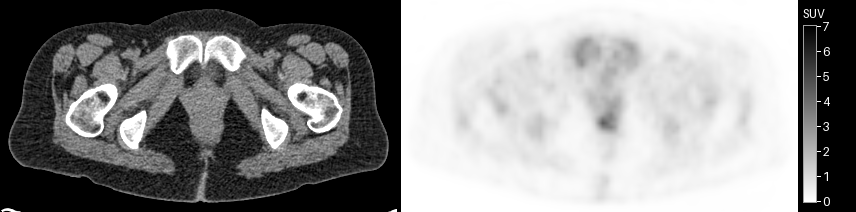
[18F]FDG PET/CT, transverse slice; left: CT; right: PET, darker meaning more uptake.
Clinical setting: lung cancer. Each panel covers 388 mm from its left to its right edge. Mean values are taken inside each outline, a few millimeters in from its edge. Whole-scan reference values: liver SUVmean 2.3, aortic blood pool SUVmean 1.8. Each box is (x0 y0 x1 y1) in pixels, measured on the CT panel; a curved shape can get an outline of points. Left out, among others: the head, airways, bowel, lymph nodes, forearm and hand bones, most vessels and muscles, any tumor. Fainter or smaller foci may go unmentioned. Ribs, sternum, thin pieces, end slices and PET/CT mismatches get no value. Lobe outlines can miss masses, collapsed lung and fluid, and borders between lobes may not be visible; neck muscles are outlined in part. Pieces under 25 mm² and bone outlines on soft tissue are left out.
The slice passes through the pelvis.
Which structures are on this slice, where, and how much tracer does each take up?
Outlined structures:
Urinary bladder: (197 66 217 79)
Right femoral artery: (124 50 130 56)
Left femoral vein: (265 51 272 56)
Left gluteus maximus: (241 131 344 176); SUVmean 0.5
Right gluteus maximus: (59 134 172 173); SUVmean 0.6
Left iliopsoas: (282 54 312 78); SUVmean 0.9
Right iliopsoas: (94 54 121 78); SUVmean 0.8
Left pubic bone: (205 36 244 70); SUVmean 2.1
Left ischium: (261 108 287 149); SUVmean 1.2
Right pubic bone: (167 36 201 73); SUVmean 2.4
Right ischium: (121 111 146 149); SUVmean 1.3
Left femur: (287 82 342 132); SUVmean 0.7
Right femur: (66 83 117 136); SUVmean 0.8